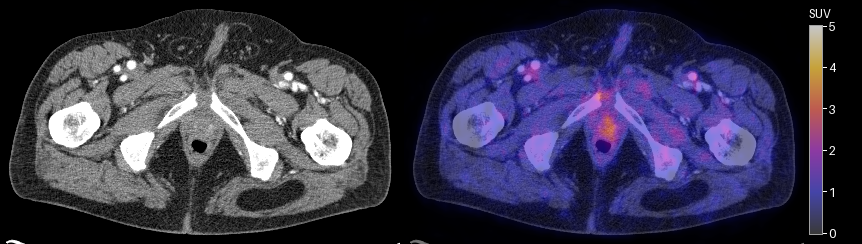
FDG PET/CT, axial slice; CT on the left, PET fused with CT on the right.
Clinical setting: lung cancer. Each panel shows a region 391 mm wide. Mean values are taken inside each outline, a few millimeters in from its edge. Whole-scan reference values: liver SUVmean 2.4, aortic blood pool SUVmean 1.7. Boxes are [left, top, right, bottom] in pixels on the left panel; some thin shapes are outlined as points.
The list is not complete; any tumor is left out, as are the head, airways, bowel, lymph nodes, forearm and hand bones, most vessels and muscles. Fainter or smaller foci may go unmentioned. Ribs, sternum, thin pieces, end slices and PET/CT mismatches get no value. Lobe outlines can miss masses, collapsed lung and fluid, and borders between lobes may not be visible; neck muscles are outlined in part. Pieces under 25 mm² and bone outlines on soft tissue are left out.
The slice passes through the pelvis.
| Structure | Location | Uptake |
|---|---|---|
| left gluteus maximus | [291, 172, 358, 208] and [210, 181, 255, 212] | SUVmean 0.8 |
| right gluteus maximus | [37, 150, 167, 206] | SUVmean 0.8 |
| left iliopsoas | [304, 99, 323, 122] | SUVmean 1.2 |
| right iliopsoas | [88, 83, 107, 108] | SUVmean 1.0 |
| left ischium and pubic bone | outline 211,90 236,116 244,134 253,143 275,150 278,158 267,179 251,174 247,147 211,108 | SUVmean 1.4 |
| right ischium | [120, 132, 153, 171] | SUVmean 1.3 |
| right inferior pubic (ischiopubic) ramus | outline 193,92 196,92 196,105 162,125 165,115 | - |
| left femur | [301, 119, 351, 165] | SUVmean 0.9 |
| right femur | [48, 102, 99, 147] | SUVmean 0.8 |